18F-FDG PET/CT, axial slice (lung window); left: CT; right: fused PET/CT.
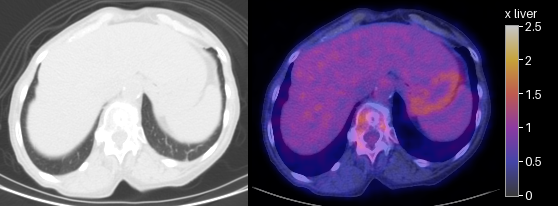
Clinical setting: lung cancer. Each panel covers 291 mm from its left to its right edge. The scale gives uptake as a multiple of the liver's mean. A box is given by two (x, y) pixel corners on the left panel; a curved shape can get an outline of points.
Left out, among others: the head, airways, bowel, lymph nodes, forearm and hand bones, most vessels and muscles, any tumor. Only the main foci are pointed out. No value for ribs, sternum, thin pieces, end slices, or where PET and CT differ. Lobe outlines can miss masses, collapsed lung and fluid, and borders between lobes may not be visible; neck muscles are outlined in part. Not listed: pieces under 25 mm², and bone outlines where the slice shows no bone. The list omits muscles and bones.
Lower chest and upper abdomen.
Liver, (32, 22)-(200, 151), mean uptake on this slice 0.9 times the whole liver's mean. The lower lobe of the left lung is at outline (212, 51) (217, 53) (220, 60) (225, 90) (221, 132) (216, 141) (193, 160) (178, 161) (160, 155) (150, 146) (141, 125) (143, 94) (147, 95) (152, 104) (153, 114) (159, 125) (169, 135) (180, 142) (202, 142) (216, 129) (221, 116) (222, 97) (217, 65) (208, 52), about 0.4 x liver. The lower lobe of the right lung is at outline (39, 65) (34, 98) (26, 113) (26, 132) (31, 144) (39, 152) (46, 156) (60, 156) (69, 152) (90, 132) (102, 110) (88, 156) (79, 167) (69, 173) (50, 174) (40, 170) (32, 162) (23, 144) (21, 110), about 0.5 x liver. The upper lobe of the left lung is at (207, 48)-(215, 51). Spleen, (166, 86)-(217, 138), about 0.9 x liver. Stomach with its contents, (146, 65)-(206, 115), about 1.1 x liver. The aorta is at (122, 80)-(142, 100), about 0.8 x liver. IVC: (109, 84)-(118, 91).